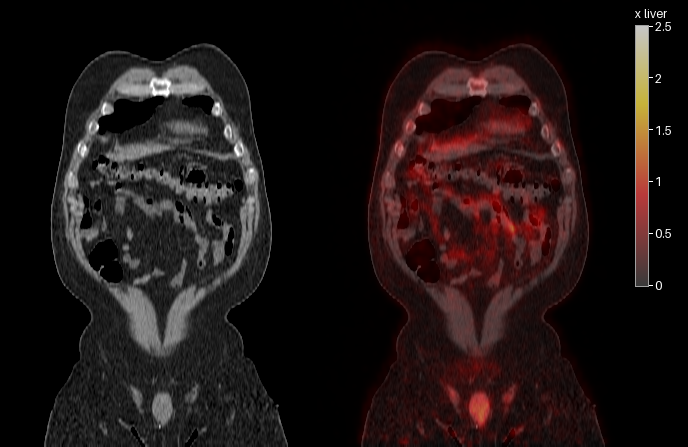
18F-FDG PET/CT, coronal slice; left: CT; right: fused PET/CT.
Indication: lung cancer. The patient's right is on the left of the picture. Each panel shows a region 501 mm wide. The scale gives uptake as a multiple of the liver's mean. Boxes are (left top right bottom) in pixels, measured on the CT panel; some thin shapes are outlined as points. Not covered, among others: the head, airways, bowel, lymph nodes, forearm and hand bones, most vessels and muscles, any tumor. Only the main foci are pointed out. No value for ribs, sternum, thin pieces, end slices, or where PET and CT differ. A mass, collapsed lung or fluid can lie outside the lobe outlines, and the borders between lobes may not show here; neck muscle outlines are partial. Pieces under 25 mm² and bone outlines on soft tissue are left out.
The plane lies in the front part of the trunk.
On this slice:
Liver: (106 147 169 162)
Middle lobe of the right lung: (100 97 161 130); about 0.2 x liver
Upper lobe of the left lung: (184 97 211 112)
Right ventricle: (172 122 195 133)
Sternum: (150 78 169 96)
Right ribs: (101 103 104 112) and (89 122 96 130) and (78 144 84 152)
Left ribs: (216 103 220 115) and (224 125 231 137) and (235 144 242 152)